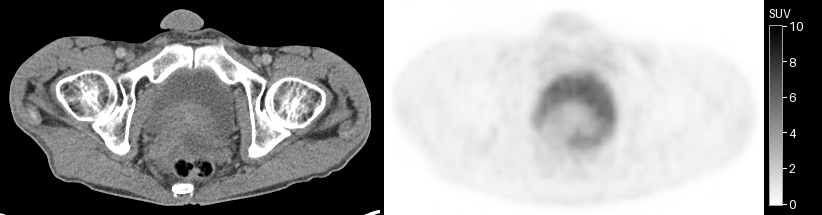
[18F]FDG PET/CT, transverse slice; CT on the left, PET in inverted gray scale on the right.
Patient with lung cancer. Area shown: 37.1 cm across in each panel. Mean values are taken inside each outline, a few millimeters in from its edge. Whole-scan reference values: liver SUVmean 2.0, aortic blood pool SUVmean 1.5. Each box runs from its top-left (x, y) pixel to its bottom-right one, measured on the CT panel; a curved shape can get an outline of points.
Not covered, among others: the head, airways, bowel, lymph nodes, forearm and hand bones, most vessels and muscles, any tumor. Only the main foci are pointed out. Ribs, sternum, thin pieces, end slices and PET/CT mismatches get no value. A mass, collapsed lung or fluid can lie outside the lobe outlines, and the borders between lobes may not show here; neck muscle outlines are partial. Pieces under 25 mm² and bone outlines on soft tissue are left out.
Pelvis.
| Structure | Location | Uptake |
|---|---|---|
| bladder | (165, 86) to (223, 125) | SUV up to 6.3 here |
| left femoral artery | (262, 53) to (270, 63) | - |
| right femoral artery | (116, 47) to (124, 57) | - |
| left femoral vein | (253, 55) to (261, 65) | - |
| right femoral vein | (125, 52) to (133, 60) | - |
| left gluteus maximus | outline (341, 136) (350, 136) (352, 142) (334, 162) (218, 197) (205, 192) (211, 184) (250, 167) (307, 144) | mean SUV 0.6 |
| right gluteus maximus | outline (41, 126) (81, 136) (99, 155) (152, 179) (163, 190) (163, 195) (160, 199) (153, 199) (123, 186) (67, 171) (37, 132) | mean SUV 0.6 |
| right gluteus medius | (14, 63) to (35, 112) | mean SUV 0.6 |
| right gluteus minimus | (30, 78) to (44, 109) | - |
| left iliopsoas muscle | (275, 55) to (303, 74) | mean SUV 0.6 |
| right iliopsoas muscle | (85, 46) to (115, 66) | mean SUV 0.6 |
| left acetabulum, ischium and pubis | outline (218, 44) (236, 63) (266, 81) (258, 106) (289, 127) (286, 137) (258, 157) (251, 157) (248, 152) (251, 119) (244, 84) (224, 82) (207, 69) (196, 68) (194, 63) (194, 53) (199, 47) | mean SUV 1.0 |
| right acetabulum, ischium and pubis | outline (170, 44) (189, 47) (192, 52) (189, 65) (171, 72) (161, 82) (142, 77) (135, 84) (135, 103) (127, 130) (129, 149) (124, 154) (111, 151) (93, 128) (93, 119) (113, 112) (124, 102) (119, 76) (137, 69) | mean SUV 1.0 |
| coccyx or lowest sacrum | (171, 184) to (192, 194) | - |
| left femur | (266, 77) to (326, 128) | mean SUV 0.5 |
| right femur | (55, 70) to (116, 121) and (30, 112) to (35, 119) | mean SUV 0.5 |
On PET there is increased uptake at (156, 74) to (229, 143), in or next to the bladder (SUV up to 6.3 here).
Further areas of uptake in the abdomen or pelvis: (189, 134) to (205, 143); SUV up to 4.4 here.